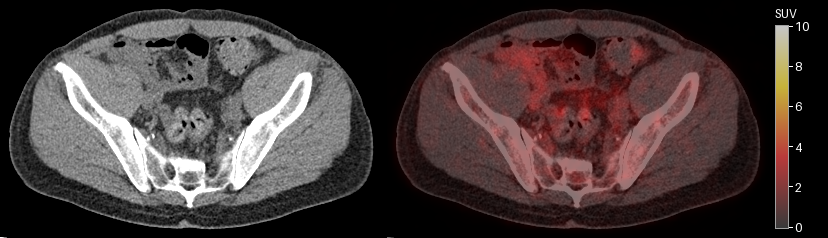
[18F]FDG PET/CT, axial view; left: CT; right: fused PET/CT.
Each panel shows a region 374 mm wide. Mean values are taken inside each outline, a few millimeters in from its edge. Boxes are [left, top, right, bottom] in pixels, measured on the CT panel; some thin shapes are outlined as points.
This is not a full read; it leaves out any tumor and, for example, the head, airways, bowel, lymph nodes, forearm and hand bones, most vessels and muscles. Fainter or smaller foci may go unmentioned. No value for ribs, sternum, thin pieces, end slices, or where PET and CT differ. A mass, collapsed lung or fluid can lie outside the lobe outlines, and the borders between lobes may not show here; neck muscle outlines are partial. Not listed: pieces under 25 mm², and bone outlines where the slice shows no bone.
Pelvic level.
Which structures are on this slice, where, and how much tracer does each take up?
| Structure | Location | Uptake |
|---|---|---|
| left iliac artery | [230, 94, 240, 103] | - |
| left iliac vein | [225, 102, 241, 121] | mean SUV 1.8 |
| right iliac vein | [142, 93, 152, 109] | - |
| left paraspinal muscles | [199, 195, 218, 203] | - |
| right paraspinal muscles | [158, 190, 183, 203] | mean SUV 0.7 |
| left gluteus maximus | [238, 159, 326, 201] | mean SUV 0.7 |
| right gluteus maximus | outline 41,153 66,156 107,171 134,187 140,198 127,200 70,177 51,166 | mean SUV 0.6 |
| left gluteus medius | outline 339,79 348,94 343,143 326,155 290,158 267,166 265,164 272,154 324,110 333,85 | mean SUV 0.7 |
| right gluteus medius | [30, 93, 117, 166] | mean SUV 0.7 |
| left gluteus minimus | outline 321,74 332,76 334,84 320,113 297,132 284,133 309,104 313,82 | mean SUV 0.9 |
| right gluteus minimus | outline 51,74 57,74 64,97 97,128 100,137 68,121 51,103 48,90 | mean SUV 0.8 |
| left iliopsoas muscle | [241, 51, 312, 113] | mean SUV 0.9 |
| right iliopsoas muscle | [70, 56, 140, 115] | mean SUV 0.9 |
| left iliac bone | outline 299,73 311,74 308,100 303,110 277,134 249,178 240,187 235,187 236,158 245,131 256,116 281,100 | mean SUV 1.5 |
| right iliac bone | outline 59,62 78,74 90,95 105,110 126,119 131,125 144,165 146,190 138,189 130,180 102,131 71,104 64,78 55,69 | mean SUV 1.3 |
| sacrum | outline 136,131 166,159 163,174 170,181 176,175 175,167 168,160 172,158 203,162 204,175 214,179 221,170 222,158 241,136 235,153 232,183 221,189 199,192 188,206 187,199 178,190 156,187 145,174 144,156 | mean SUV 1.4 |